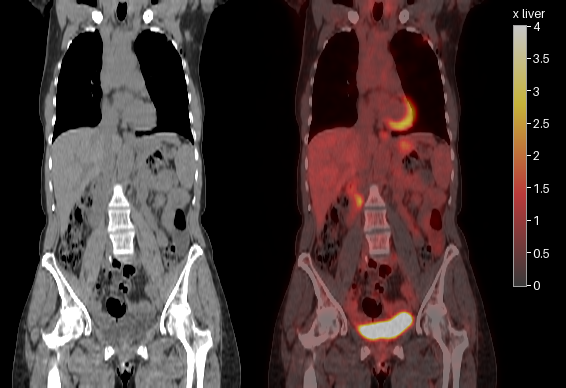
PET/CT with FDG, coronal view; CT on the left, PET fused with CT on the right.
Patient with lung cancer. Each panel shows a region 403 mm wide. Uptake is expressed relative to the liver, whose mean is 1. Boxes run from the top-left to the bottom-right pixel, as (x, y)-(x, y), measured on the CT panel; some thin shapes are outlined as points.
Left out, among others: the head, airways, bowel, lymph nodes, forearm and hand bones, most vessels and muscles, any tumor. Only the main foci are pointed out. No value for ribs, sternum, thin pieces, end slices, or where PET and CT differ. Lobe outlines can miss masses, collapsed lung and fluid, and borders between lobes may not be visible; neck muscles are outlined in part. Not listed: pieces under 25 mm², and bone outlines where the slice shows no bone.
The plane lies in the middle of the trunk.
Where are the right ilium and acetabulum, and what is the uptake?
Outline (45, 253) (52, 253) (58, 271) (61, 272) (72, 293) (80, 300) (80, 303) (88, 313) (88, 318) (91, 322) (90, 334) (85, 334) (84, 325) (81, 324) (78, 318) (73, 318) (72, 315) (62, 315) (62, 297) (59, 293) (56, 278) (48, 268) (42, 265) (42, 257) (45, 256); mean uptake 0.5 times the liver's.
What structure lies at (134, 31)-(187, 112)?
Left upper lobe, mean uptake 0.2 times the liver's.
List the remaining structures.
Right clavicle: (92, 13)-(101, 24)
Pulmonary artery: (124, 72)-(143, 90); mean uptake 0.7 times the liver's
Right upper lobe: (57, 31)-(102, 87); mean uptake 0.2 times the liver's
Left iliopsoas: outline (133, 210) (138, 210) (143, 221) (146, 222) (148, 231) (156, 244) (162, 271) (165, 275) (172, 266) (176, 266) (180, 260) (185, 260) (184, 268) (178, 275) (176, 284) (168, 294) (167, 299) (162, 299) (158, 291) (155, 290) (142, 265) (136, 237) (136, 225) (132, 218); mean uptake 0.2 times the liver's
Right lower lobe: (53, 110)-(101, 140); mean uptake 0.2 times the liver's
Left inferior pubic (ischiopubic) ramus: (136, 344)-(146, 359)
Myocardium: outline (144, 103) (153, 103) (155, 106) (157, 113) (156, 127) (152, 127) (151, 130) (134, 130) (133, 127) (130, 127) (131, 122) (133, 125) (139, 125) (140, 128) (143, 128) (144, 125) (149, 125) (152, 121) (151, 110); peak uptake 2.8 times the liver's mean
Left thyroid lobe: (127, 0)-(133, 15)
Aorta: (117, 144)-(133, 184) and (113, 50)-(136, 83); mean uptake 0.7 times the liver's
Right pubic bone: (105, 347)-(113, 359)
Right gluteus medius: (28, 275)-(47, 328); mean uptake 0.2 times the liver's
Left femur: (168, 313)-(211, 387); mean uptake 0.3 times the liver's
Left gluteus medius: (195, 257)-(217, 324); mean uptake 0.2 times the liver's
Spleen: (163, 135)-(193, 190); mean uptake 0.7 times the liver's
Left ventricle: (133, 106)-(151, 127); mean uptake 1.0 times the liver's
Left clavicle: (144, 13)-(152, 21)
Inferior vena cava: (97, 119)-(116, 193); mean uptake 0.7 times the liver's
Left atrium: (115, 94)-(141, 121); mean uptake 0.7 times the liver's
Right external iliac or femoral vein: (89, 300)-(92, 306)
Right ribs: (84, 28)-(93, 30) and (67, 41)-(70, 46) and (59, 63)-(61, 68) and (55, 78)-(57, 83) and (53, 97)-(55, 105) and (52, 116)-(55, 124) and (49, 135)-(52, 143) and (49, 160)-(50, 168) and (50, 181)-(51, 190)
Liver: (53, 128)-(104, 234) and (111, 135)-(121, 152); here 1.0 times the whole liver's mean
Left lower lobe: (136, 97)-(192, 140); mean uptake 0.2 times the liver's
Right external iliac artery: (92, 291)-(94, 299)
Right gluteus minimus: (44, 272)-(58, 324); mean uptake 0.3 times the liver's
Right iliac artery: (103, 257)-(110, 268)
Left gluteus minimus: (187, 272)-(204, 324); mean uptake 0.2 times the liver's
Left ilium and acetabulum: outline (193, 244) (198, 244) (202, 252) (190, 266) (187, 275) (186, 303) (188, 304) (189, 312) (187, 315) (184, 315) (183, 312) (178, 312) (177, 315) (166, 318) (164, 322) (165, 331) (164, 334) (161, 334) (160, 319) (163, 315) (163, 310) (168, 297) (171, 296) (188, 262); mean uptake 0.4 times the liver's
Left iliac artery: (154, 288)-(158, 296) and (135, 260)-(140, 265)
Pancreas: (137, 153)-(146, 168); mean uptake 0.7 times the liver's
Left external iliac or femoral vein: (155, 294)-(160, 309)
Vertebrae (parts of three levels): (109, 185)-(128, 206) and (108, 210)-(132, 231) and (110, 232)-(133, 252); mean uptake 0.7 times the liver's
Right middle lobe: (56, 84)-(101, 112); mean uptake 0.2 times the liver's
Left iliac vein: (128, 257)-(135, 262)
Stomach: (137, 138)-(161, 155); mean uptake 1.5 times the liver's
Left ribs: (151, 28)-(160, 33) and (172, 41)-(176, 49) and (182, 59)-(184, 68) and (185, 75)-(188, 83) and (188, 94)-(190, 102) and (190, 113)-(192, 121) and (192, 128)-(195, 140) and (195, 150)-(198, 159) and (195, 172)-(197, 180) and (193, 197)-(195, 202)
Urinary bladder: (100, 313)-(154, 340); peak over 4 x liver, where the scale ends
Right atrium: (100, 100)-(118, 121); mean uptake 0.7 times the liver's
Right iliac vein: (105, 244)-(111, 256)
Right femur: outline (60, 316) (80, 316) (83, 322) (83, 331) (80, 337) (71, 337) (63, 346) (59, 347) (58, 374) (60, 387) (48, 387) (48, 372) (55, 362) (56, 350) (46, 346) (42, 335) (48, 335) (49, 332) (54, 331); mean uptake 0.3 times the liver's
Right iliopsoas: outline (99, 216) (102, 216) (104, 222) (104, 249) (96, 281) (88, 297) (88, 303) (83, 306) (75, 291) (65, 281) (60, 269) (63, 269) (64, 272) (69, 272) (70, 275) (74, 275) (75, 278) (80, 277) (84, 253) (92, 234) (94, 222) and (60, 347)-(66, 362); mean uptake 0.3 times the liver's
Right thyroid lobe: (113, 0)-(117, 12)
There is increased uptake at (100, 197)-(105, 206) (peak uptake 2.6 times the liver's mean).